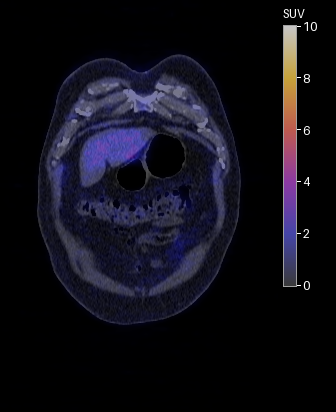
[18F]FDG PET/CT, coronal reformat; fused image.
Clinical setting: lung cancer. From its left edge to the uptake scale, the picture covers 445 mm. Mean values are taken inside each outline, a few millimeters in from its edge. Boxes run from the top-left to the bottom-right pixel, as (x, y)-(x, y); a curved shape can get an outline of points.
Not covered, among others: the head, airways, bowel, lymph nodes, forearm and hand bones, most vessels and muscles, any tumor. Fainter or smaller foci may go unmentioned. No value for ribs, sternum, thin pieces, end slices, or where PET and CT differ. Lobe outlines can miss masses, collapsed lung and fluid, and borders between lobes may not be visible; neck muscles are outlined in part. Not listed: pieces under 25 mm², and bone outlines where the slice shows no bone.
The plane lies in the front part of the trunk.
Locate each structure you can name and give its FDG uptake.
| Structure | Location | Uptake |
|---|---|---|
| liver | (79, 127)-(156, 186) | mean SUV 1.9 |
| stomach with its contents | (116, 133)-(185, 190) | mean SUV 0.1 |
| sternum | (129, 90)-(156, 111) | - |
| left rib | (203, 116)-(206, 121) | - |